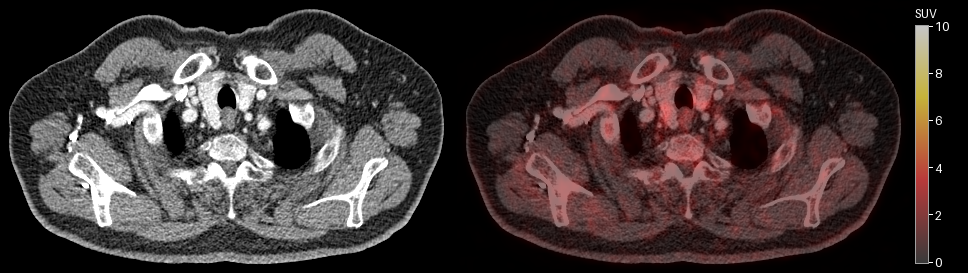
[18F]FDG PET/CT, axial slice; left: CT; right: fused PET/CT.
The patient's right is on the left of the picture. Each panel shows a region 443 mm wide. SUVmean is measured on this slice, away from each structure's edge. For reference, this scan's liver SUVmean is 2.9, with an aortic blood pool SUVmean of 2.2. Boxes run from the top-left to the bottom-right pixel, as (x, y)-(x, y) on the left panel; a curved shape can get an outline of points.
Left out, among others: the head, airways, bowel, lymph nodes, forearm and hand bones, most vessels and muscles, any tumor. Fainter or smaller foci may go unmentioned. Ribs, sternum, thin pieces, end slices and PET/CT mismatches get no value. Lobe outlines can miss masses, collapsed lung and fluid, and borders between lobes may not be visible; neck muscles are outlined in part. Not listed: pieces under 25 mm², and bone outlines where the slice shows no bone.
The slice passes through the thoracic inlet.
Outlined structures:
- Left upper lobe: (274, 112)-(309, 168); SUVmean 0.5, well below the liver
- Right upper lobe: (165, 116)-(182, 151)
- Left thyroid lobe: (238, 82)-(255, 111); SUVmean 1.9, below the liver
- Right thyroid lobe: (198, 74)-(221, 116); SUVmean 2.1, below the liver
- Left deep back muscles: (237, 182)-(270, 215); SUVmean 0.9
- Right deep back muscles: (191, 181)-(224, 214); SUVmean 1.0
- Left clavicle: (244, 57)-(277, 84); SUVmean 1.1
- Right clavicle: (173, 54)-(209, 83); SUVmean 1.7
- Left scapula: outline (373, 158) (384, 158) (387, 163) (368, 184) (361, 207) (362, 221) (358, 226) (347, 224) (350, 206) (345, 200) (316, 203) (352, 190) (365, 164); SUVmean 1.4
- Right scapula: outline (77, 153) (89, 156) (104, 172) (132, 192) (115, 192) (110, 197) (111, 222) (107, 225) (97, 222) (91, 189) (69, 169) (71, 159); SUVmean 1.4
- Vertebrae (parts of two levels): (209, 135)-(246, 160) and outline (244, 161) (265, 172) (268, 180) (241, 179) (234, 186) (231, 197) (226, 183) (217, 174) (203, 182) (187, 183) (191, 173) (206, 170) (210, 163) (217, 164) (225, 175) (223, 177) (231, 180) (237, 177) (238, 167) and (229, 209)-(234, 217); SUVmean 1.9
- Right ribs: (143, 118)-(162, 143) and (176, 171)-(190, 179)
- Left ribs: (289, 105)-(313, 127) and (316, 139)-(336, 171) and (252, 154)-(271, 167)